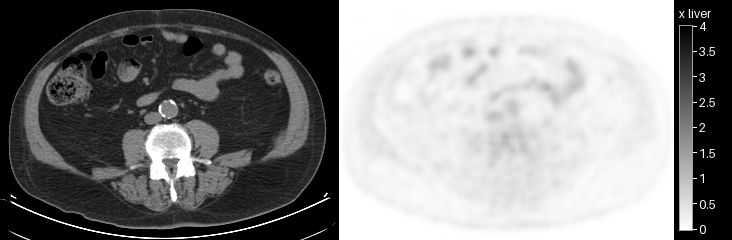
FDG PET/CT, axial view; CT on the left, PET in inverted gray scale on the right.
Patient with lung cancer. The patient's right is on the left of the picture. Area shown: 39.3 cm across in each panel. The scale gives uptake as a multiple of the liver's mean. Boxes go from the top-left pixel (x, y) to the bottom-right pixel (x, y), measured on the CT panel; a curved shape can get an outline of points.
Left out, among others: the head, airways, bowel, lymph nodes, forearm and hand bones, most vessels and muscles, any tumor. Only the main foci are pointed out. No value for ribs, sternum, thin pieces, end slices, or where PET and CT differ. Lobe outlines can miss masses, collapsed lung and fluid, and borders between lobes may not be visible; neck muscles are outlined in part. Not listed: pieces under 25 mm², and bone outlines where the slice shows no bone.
The slice passes through the abdomen.
Aorta (158, 99) to (177, 118): mean uptake 0.7 times the liver's. The inferior vena cava is at (144, 112) to (160, 124). Left deep back muscles, (179, 166) to (227, 206), mean uptake 0.4 times the liver's. Right deep back muscles (118, 178) to (167, 209): mean uptake 0.4 times the liver's. Left psoas (188, 121) to (217, 156): mean uptake 0.4 times the liver's. The right psoas is at (124, 130) to (144, 164), mean uptake 0.5 times the liver's. Vertebrae (parts of two levels), (146, 125) to (210, 178) and (176, 167) to (188, 176) and (155, 169) to (176, 200), mean uptake 0.8 times the liver's.